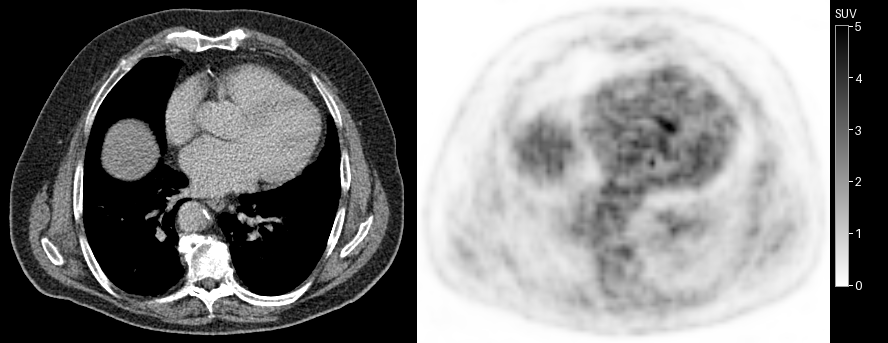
FDG PET/CT, transverse slice; left: CT; right: PET, darker meaning more uptake.
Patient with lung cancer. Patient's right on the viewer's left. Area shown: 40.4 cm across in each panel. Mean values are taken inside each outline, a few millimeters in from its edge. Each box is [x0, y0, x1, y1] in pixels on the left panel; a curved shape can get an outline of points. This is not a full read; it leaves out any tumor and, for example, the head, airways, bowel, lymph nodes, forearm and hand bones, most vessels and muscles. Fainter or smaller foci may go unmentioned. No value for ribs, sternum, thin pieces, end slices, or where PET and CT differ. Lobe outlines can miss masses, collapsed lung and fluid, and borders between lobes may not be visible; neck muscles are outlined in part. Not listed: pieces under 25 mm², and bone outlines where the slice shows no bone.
Level of the lung bases and upper abdomen.
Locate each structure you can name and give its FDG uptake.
Liver, [103, 121, 157, 178], mean SUV 2.8. Lower lobe of the left lung [218, 187, 339, 295]: mean SUV 1.2. Lower lobe of the right lung, [83, 158, 186, 295], mean SUV 0.8. Middle lobe of the right lung, outline 161,56 180,61 163,107 165,149 162,154 157,136 145,121 120,118 110,124 103,135 99,169 84,177 90,130 104,99 138,62, mean SUV 0.4. Upper lobe of the left lung outline 329,118 333,119 339,145 339,195 319,186 292,189 277,197 264,195 263,192 296,178 317,160 326,144: mean SUV 0.6. The heart muscle is at outline 297,93 317,108 322,121 316,151 296,177 285,183 263,183 257,175 279,172 297,160 311,135 311,118 303,107 287,104 254,126 246,126 238,112 269,96, mean SUV 2.5. Left atrium [183, 139, 256, 194]: mean SUV 2.6. Right atrium, [163, 75, 208, 146], mean SUV 2.1. Left ventricle, [229, 105, 311, 174], mean SUV 2.5. The right ventricle is at [206, 64, 297, 111], mean SUV 2.2. Aorta, [178, 201, 210, 231] and [197, 108, 226, 135], mean SUV 2.6. Left paraspinal muscles [215, 299, 256, 317]: mean SUV 1.4. Right paraspinal muscles [169, 299, 205, 317]: mean SUV 1.3. Left scapula: outline 369,218 371,218 371,223 364,237 348,253 341,256 342,250 355,237 361,224. Right scapula: [42, 239, 62, 264]. The sternum is at [196, 34, 234, 50]. Vertebrae (parts of two levels), [180, 236, 226, 280] and [212, 284, 228, 292] and [192, 287, 205, 292] and [189, 289, 231, 311], mean SUV 2.3. Right ribs at outline 121,60 130,62 130,68 106,93 93,120 86,126 90,108 and [74, 165, 82, 220] and outline 81,239 88,245 100,271 108,281 109,289 116,295 107,291 90,269 84,257 and [160, 279, 190, 303]. The left ribs are at [312, 75, 340, 124] and [340, 153, 350, 191] and outline 340,210 343,210 343,218 339,235 330,254 326,257 328,255 329,236 and outline 231,271 240,287 258,296 291,295 308,284 288,303 258,305 234,293 228,284.